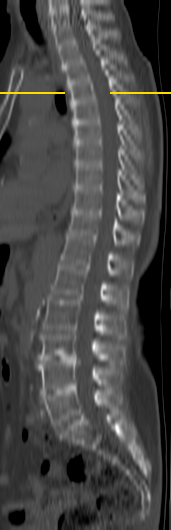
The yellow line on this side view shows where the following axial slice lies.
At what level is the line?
The line crosses the T5 vertebral body.
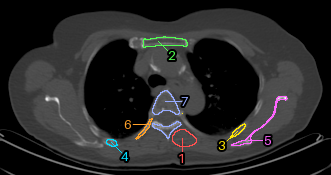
Axial CT, bone window.
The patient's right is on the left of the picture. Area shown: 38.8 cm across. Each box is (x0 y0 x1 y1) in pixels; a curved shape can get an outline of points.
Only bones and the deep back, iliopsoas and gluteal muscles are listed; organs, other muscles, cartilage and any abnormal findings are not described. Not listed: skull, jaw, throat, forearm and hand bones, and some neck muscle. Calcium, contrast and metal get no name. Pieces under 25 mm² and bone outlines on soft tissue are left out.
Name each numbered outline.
1: left deep back muscles
2: sternum
3: left 5th rib
4: right 5th rib
5: left scapula
6: right 6th rib
7: T5 vertebra
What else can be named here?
Left 2nd rib: (228 39 243 54)
Left 3rd rib: (259 76 263 90)
Left 4th rib: (254 101 261 115)
Left 6th rib: (180 118 200 135)
Right 2nd rib: (85 49 97 72)
Right 3rd rib: (83 108 88 120)
Right 4th rib: (91 126 98 135)
Right scapula: outline 47,95 58,98 61,115 84,139 92,142 97,139 102,142 102,146 75,143 78,137 76,133 61,118 57,103 45,99
Right deep back muscles: (141 131 165 148)